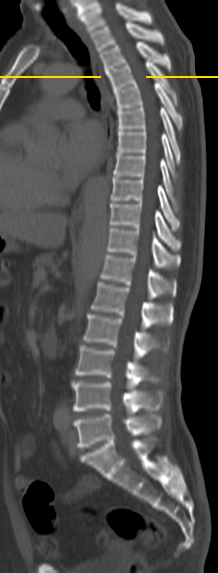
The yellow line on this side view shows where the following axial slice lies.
Level: T4.
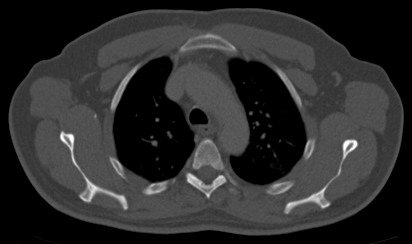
Axial CT, bone window.
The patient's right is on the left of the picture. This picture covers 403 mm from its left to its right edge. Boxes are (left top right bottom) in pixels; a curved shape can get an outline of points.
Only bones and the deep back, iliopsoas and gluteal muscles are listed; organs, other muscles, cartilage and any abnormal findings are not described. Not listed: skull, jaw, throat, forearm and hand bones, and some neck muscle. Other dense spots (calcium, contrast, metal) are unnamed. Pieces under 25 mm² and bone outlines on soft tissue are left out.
| Structure | Location |
|---|---|
| T4 vertebra | (193 140 222 169) and outline 187,175 198,178 205,184 210,184 223,177 226,180 207,196 201,189 187,182 |
| left 2nd rib | (277 69 301 106) |
| left 3rd rib | (304 140 313 159) |
| left 4th rib | (267 183 292 194) |
| left 5th rib | (225 171 234 182) |
| right 2nd rib | (111 66 136 111) |
| right 3rd rib | (110 158 125 179) |
| right 4th rib | (145 181 167 194) |
| sternum | (180 33 235 51) |
| left scapula | outline 347,139 356,140 357,146 346,156 340,173 325,190 329,204 321,207 308,202 286,212 288,202 321,189 337,173 342,144 |
| right scapula | outline 62,131 73,135 73,155 84,174 98,186 123,195 126,208 102,193 90,201 80,197 86,186 85,180 59,137 |
| left deep back muscles | (213 187 241 208) |
| right deep back muscles | (171 187 204 208) |